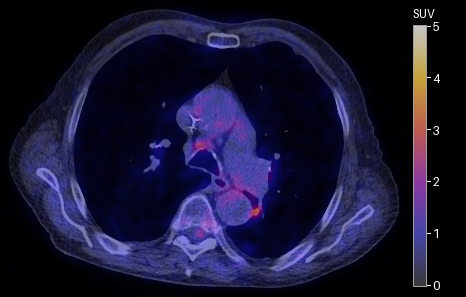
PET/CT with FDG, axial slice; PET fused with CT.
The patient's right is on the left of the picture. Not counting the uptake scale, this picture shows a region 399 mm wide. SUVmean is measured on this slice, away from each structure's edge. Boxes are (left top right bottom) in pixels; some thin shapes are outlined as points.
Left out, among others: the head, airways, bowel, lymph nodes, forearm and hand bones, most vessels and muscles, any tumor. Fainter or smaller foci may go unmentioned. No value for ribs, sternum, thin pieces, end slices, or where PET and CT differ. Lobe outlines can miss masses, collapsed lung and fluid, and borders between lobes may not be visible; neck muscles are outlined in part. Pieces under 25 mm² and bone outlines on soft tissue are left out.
Thoracic level.
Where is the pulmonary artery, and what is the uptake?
At (227 120 263 190); SUVmean 1.1.
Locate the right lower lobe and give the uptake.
Outline 199,171 207,174 209,181 203,181 201,187 181,199 160,235 150,240 118,240 105,232 102,227 105,225 190,184; SUVmean 0.3.
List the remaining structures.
Aorta: (193 87 236 130) and (216 190 252 226); SUVmean 1.1
Right ribs: outline 84,90 86,90 86,96 79,111 75,132 72,139 68,141 71,117 77,99 and (71 182 86 218) and (97 233 129 253)
Right upper lobe: (74 36 230 226); SUVmean 0.3
Vertebrae (parts of two levels): (177 196 215 232) and (173 237 215 260) and (187 268 190 275); SUVmean 1.1
Left deep back muscles: (197 253 232 275); SUVmean 0.9
Right deep back muscles: (156 250 186 269); SUVmean 0.7
Left upper lobe: (230 42 341 233); SUVmean 0.2
Left lower lobe: (227 197 304 256); SUVmean 0.4
Right scapula: outline 39,168 45,168 55,176 67,216 84,227 91,245 82,231 64,216 57,191 38,175
Left scapula: outline 367,205 373,210 369,217 349,225 334,245 306,261 310,255 331,245 339,236 342,226; SUVmean 0.9
Left ribs: (334 93 347 136) and (321 188 341 230) and (215 226 241 260) and (270 244 310 270)
Sternum: (207 33 239 48)